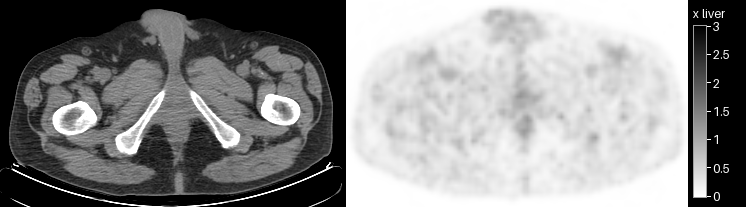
FDG PET/CT, axial view; left: CT; right: PET, darker meaning more uptake.
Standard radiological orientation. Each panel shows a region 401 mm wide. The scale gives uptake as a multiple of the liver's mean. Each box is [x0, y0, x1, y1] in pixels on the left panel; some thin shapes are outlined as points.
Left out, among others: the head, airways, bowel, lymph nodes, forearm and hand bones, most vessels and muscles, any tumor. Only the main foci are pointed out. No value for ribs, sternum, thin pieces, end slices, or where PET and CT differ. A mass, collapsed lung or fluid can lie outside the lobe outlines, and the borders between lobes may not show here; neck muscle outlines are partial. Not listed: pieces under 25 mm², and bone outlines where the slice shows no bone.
The slice passes through the pelvis.
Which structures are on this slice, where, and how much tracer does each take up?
[{"structure": "left gluteus maximus", "location": "[205, 139, 300, 181]", "uptake": "mean uptake 0.3 times the liver's"}, {"structure": "right gluteus maximus", "location": "[48, 145, 151, 182]", "uptake": "mean uptake 0.4 times the liver's"}, {"structure": "left iliopsoas", "location": "[260, 83, 274, 96]"}, {"structure": "right iliopsoas", "location": "[80, 87, 94, 103]"}, {"structure": "left inferior pubic (ischiopubic) ramus and ischium", "location": "outline 189,90 197,94 221,121 239,134 235,145 222,145 211,125 196,107", "uptake": "mean uptake 0.4 times the liver's"}, {"structure": "right inferior pubic (ischiopubic) ramus and ischium", "location": "outline 163,90 164,94 157,109 139,135 140,141 135,152 121,152 117,147 116,137 133,126", "uptake": "mean uptake 0.5 times the liver's"}, {"structure": "left femur", "location": "[261, 94, 300, 125]", "uptake": "mean uptake 0.4 times the liver's"}, {"structure": "right femur", "location": "[52, 101, 95, 136]", "uptake": "mean uptake 0.5 times the liver's"}]